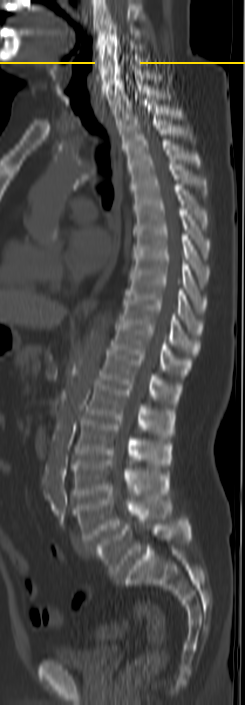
The yellow line on this side view shows where the following axial slice lies.
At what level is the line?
The slice is at C5.
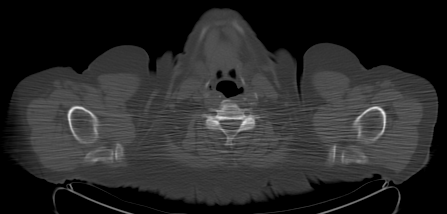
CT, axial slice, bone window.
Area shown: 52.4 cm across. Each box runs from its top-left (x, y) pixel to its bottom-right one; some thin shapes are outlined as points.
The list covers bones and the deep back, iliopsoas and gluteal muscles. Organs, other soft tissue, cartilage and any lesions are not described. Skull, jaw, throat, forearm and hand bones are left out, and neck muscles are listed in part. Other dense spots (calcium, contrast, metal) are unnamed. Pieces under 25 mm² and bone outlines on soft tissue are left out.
C5 vertebra: outline (224, 100) (240, 109) (250, 109) (250, 112) (243, 112) (245, 116) (258, 116) (254, 119) (252, 128) (236, 133) (231, 145) (225, 144) (226, 135) (220, 129) (207, 128) (207, 119) (201, 115) (215, 116) (217, 112) (210, 109) (218, 109). Left clavicle at (330, 147) to (335, 160). The right clavicle is at (115, 145) to (122, 158). Left humerus: (353, 105) to (386, 142). Right humerus at (67, 104) to (98, 143). The left scapula is at (341, 146) to (365, 161). Right scapula at (86, 146) to (112, 161).